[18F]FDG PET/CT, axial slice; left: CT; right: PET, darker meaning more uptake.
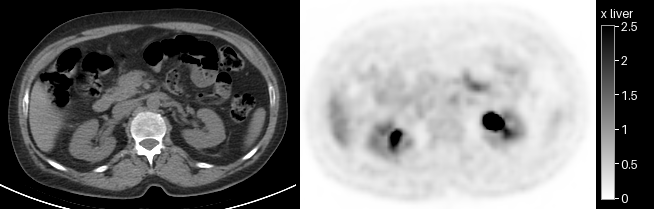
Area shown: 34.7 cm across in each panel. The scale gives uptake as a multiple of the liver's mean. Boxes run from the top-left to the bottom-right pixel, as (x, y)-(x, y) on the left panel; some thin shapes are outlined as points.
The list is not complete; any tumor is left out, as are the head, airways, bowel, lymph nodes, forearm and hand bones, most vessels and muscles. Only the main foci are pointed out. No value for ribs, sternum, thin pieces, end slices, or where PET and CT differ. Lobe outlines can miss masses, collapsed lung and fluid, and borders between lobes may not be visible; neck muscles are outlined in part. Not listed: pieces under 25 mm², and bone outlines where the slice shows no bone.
Abdomen.
Left kidney, (181, 109)-(225, 148), mean uptake 1.1 times the liver's. The right kidney is at (70, 120)-(116, 162), mean uptake 1.1 times the liver's. Liver (29, 81)-(64, 151): here 0.9 times the whole liver's mean. Pancreas (111, 70)-(144, 99): mean uptake 0.6 times the liver's. Spleen at (244, 108)-(265, 149). The aorta is at (147, 95)-(160, 109). Inferior vena cava at (113, 100)-(135, 116). Left deep back muscles (155, 153)-(215, 185): mean uptake 0.3 times the liver's. Right deep back muscles, (87, 158)-(146, 187), mean uptake 0.3 times the liver's. Vertebra, (131, 113)-(164, 163), mean uptake 0.6 times the liver's. Right ribs: (23, 92)-(27, 112) and (47, 160)-(64, 170) and (94, 166)-(106, 171). Left ribs at (269, 85)-(275, 103) and (243, 148)-(257, 159) and (197, 163)-(212, 167).
On PET there is increased uptake at (183, 112)-(209, 135), in or next to the left kidney (peak over 2.5 x liver, where the scale ends). On PET there is increased uptake at (90, 130)-(101, 147), in or next to the right kidney (peak over 2.5 x liver, where the scale ends).